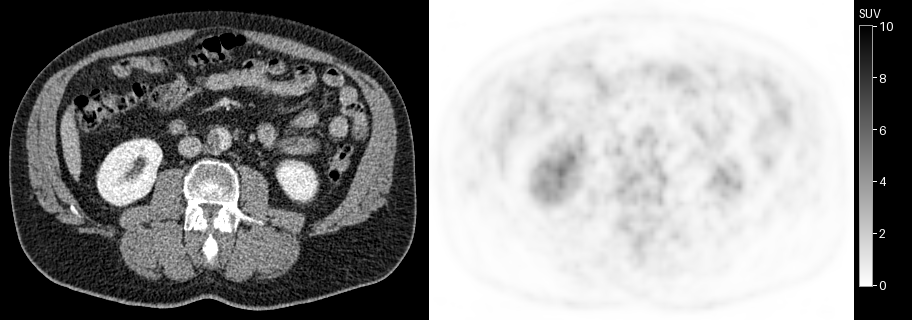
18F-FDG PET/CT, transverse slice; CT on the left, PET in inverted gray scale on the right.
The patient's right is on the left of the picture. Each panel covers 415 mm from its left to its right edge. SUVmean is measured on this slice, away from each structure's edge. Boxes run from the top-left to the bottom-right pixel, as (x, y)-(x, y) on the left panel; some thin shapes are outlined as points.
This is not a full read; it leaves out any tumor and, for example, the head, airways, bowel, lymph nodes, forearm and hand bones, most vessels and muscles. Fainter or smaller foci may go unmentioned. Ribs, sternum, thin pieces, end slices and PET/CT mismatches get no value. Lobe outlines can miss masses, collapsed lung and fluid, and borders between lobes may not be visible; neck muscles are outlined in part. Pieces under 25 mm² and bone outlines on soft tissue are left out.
Abdomen.
| Structure | Location | Uptake |
|---|---|---|
| left kidney | (276, 160)-(316, 201) | SUVmean 2.4 |
| right kidney | (97, 139)-(161, 206) | SUVmean 2.8 |
| liver | (60, 107)-(81, 179) | - |
| aorta | (208, 128)-(230, 150) | SUVmean 2.0 |
| inferior vena cava | (179, 136)-(201, 156) | SUVmean 1.6 |
| left deep back muscles | (219, 225)-(295, 278) | SUVmean 0.7 |
| right deep back muscles | (125, 225)-(201, 276) | SUVmean 0.6 |
| left psoas | (240, 167)-(267, 213) | SUVmean 0.6 |
| right psoas | (153, 170)-(181, 213) | SUVmean 1.0 |
| vertebrae (parts of two levels) | (183, 160)-(261, 232) and (194, 216)-(204, 229) and (214, 216)-(226, 230) and (203, 237)-(215, 256) | SUVmean 1.9 |
On PET there is increased uptake at (124, 154)-(145, 187), in or next to the right kidney (peak SUV 5.4 in this picture).